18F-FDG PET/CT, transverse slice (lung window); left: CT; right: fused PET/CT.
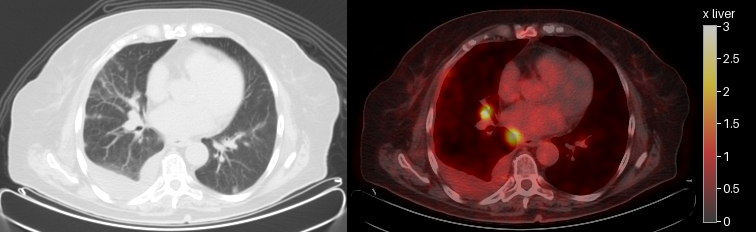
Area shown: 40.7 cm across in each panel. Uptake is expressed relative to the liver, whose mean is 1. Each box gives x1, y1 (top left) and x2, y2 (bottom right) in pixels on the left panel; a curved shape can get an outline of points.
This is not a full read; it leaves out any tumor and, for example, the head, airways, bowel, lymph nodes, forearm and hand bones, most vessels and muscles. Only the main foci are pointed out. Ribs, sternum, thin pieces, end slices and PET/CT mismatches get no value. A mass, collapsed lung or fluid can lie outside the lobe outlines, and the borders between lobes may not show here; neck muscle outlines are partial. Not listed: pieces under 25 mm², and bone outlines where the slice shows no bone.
The slice passes through the chest.
| Structure | Location | Uptake |
|---|---|---|
| left lower lobe | x1=195 y1=98 x2=276 y2=193 | mean uptake 0.3 times the liver's |
| right lower lobe | x1=83 y1=119 x2=161 y2=179 | mean uptake 0.4 times the liver's |
| right middle lobe | x1=85 y1=41 x2=166 y2=120 | mean uptake 0.4 times the liver's |
| left upper lobe | outline 194,37 227,37 241,45 264,70 273,97 267,97 231,122 244,96 242,70 223,51 192,40 | mean uptake 0.2 times the liver's |
| myocardium | x1=195 y1=64 x2=242 y2=122 | mean uptake 0.5 times the liver's |
| left atrium | x1=153 y1=102 x2=210 y2=136 | mean uptake 0.9 times the liver's |
| right atrium | x1=146 y1=65 x2=166 y2=100 | mean uptake 0.8 times the liver's |
| left ventricle | x1=191 y1=75 x2=230 y2=115 | mean uptake 0.5 times the liver's |
| right ventricle | x1=177 y1=51 x2=218 y2=82 | mean uptake 0.6 times the liver's |
| aorta | x1=185 y1=142 x2=207 y2=165 and x1=169 y1=79 x2=191 y2=100 | mean uptake 0.9 times the liver's |
| left deep back muscles | x1=179 y1=197 x2=211 y2=208 | - |
| right deep back muscles | x1=142 y1=197 x2=171 y2=210 | - |
| left scapula | x1=285 y1=154 x2=294 y2=165 | - |
| right scapula | x1=47 y1=154 x2=77 y2=182 | - |
| sternum | x1=165 y1=26 x2=185 y2=37 | - |
| vertebrae (parts of two levels) | x1=151 y1=154 x2=201 y2=201 and x1=172 y1=196 x2=177 y2=206 | - |
| right ribs | x1=95 y1=52 x2=109 y2=66 and x1=75 y1=108 x2=81 y2=132 and x1=77 y1=150 x2=86 y2=174 and outline 159,178 162,180 161,184 152,192 148,199 142,202 130,203 132,200 146,192 and x1=93 y1=187 x2=110 y2=202 | - |
| left ribs | x1=265 y1=66 x2=276 y2=95 and x1=277 y1=116 x2=283 y2=136 and x1=266 y1=151 x2=277 y2=175 and x1=220 y1=193 x2=248 y2=200 | - |
There is a focus of increased uptake in the chest, right of the midline, next to the right middle lobe (peak uptake 2.9 times the liver's mean), at x1=128 y1=104 x2=141 y2=121. A focus of increased uptake lies in the chest, near the midline, next to the right lower lobe and the left atrium, at x1=154 y1=129 x2=171 y2=145; peak uptake 2.7 times the liver's mean.